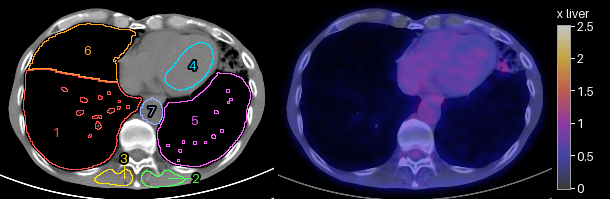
FDG PET/CT, transverse slice; left: CT; right: fused PET/CT.
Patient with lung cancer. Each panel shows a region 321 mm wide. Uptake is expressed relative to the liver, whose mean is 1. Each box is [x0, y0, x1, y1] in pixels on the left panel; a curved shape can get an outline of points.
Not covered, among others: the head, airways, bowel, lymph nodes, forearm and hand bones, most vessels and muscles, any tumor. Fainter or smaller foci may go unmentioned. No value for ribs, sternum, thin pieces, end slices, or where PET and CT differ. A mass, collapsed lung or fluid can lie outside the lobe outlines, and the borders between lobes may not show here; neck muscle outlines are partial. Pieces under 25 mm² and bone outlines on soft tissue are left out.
Thoracic level.
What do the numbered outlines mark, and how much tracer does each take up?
1: right lower lobe, mean uptake 0.2 times the liver's
2: left deep back muscles, mean uptake 0.4 times the liver's
3: right deep back muscles, mean uptake 0.3 times the liver's
4: left ventricle, mean uptake 0.7 times the liver's
5: left lower lobe, mean uptake 0.2 times the liver's
6: right middle lobe, mean uptake 0.1 times the liver's
7: aorta, mean uptake 0.8 times the liver's
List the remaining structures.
Myocardium: outline 197,36 208,38 217,46 219,56 216,70 194,92 184,96 172,95 164,89 157,70 178,46
Right atrium: [117, 51, 153, 91]; mean uptake 0.8 times the liver's
Right ventricle: [135, 32, 196, 72]; mean uptake 0.7 times the liver's
Inferior vena cava: [122, 88, 138, 94]
Sternum: [136, 23, 144, 28]
Vertebrae (parts of two levels): [123, 121, 145, 128] and [121, 135, 155, 153] and [120, 158, 157, 173]
Right ribs: [22, 53, 32, 69] and [18, 87, 23, 104] and [20, 116, 24, 133] and [33, 151, 51, 170] and [77, 168, 99, 174]
Left ribs: [215, 31, 233, 43] and [242, 54, 253, 68] and [249, 80, 256, 95] and [247, 107, 251, 123] and [220, 142, 239, 164] and [173, 166, 193, 172]